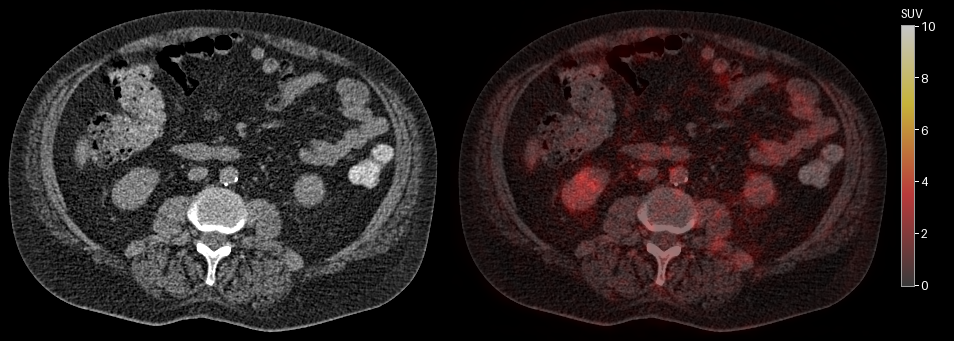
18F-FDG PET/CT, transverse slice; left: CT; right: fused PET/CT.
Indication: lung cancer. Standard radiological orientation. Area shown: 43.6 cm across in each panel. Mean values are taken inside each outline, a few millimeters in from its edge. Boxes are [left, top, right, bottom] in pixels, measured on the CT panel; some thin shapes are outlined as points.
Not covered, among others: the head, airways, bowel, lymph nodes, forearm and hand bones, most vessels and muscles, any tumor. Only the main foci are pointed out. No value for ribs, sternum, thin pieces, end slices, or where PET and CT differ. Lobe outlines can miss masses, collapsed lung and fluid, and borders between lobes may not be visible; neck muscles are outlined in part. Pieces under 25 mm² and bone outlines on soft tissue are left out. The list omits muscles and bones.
The slice passes through the abdomen.
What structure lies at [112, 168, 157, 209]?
Right kidney, SUVmean about 2.5.
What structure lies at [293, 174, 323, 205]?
Left kidney, SUVmean about 1.5.
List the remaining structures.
Aorta: [219, 166, 237, 184]; SUVmean about 1.6
Liver: [75, 140, 86, 164]
Inferior vena cava: [189, 166, 208, 179]